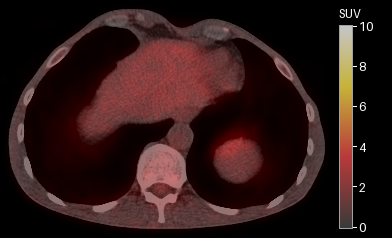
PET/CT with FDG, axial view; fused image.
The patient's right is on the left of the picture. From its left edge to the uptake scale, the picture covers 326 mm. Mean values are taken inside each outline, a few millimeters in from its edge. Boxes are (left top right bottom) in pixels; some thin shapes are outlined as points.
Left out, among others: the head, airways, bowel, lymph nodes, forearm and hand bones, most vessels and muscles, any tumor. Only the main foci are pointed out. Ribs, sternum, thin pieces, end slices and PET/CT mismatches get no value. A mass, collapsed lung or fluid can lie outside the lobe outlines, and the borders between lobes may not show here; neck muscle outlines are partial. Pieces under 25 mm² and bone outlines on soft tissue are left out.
Lower chest and upper abdomen.
[{"structure": "liver", "location": "(81 39 206 133)", "uptake": "SUVmean 2.1"}, {"structure": "left lower lobe", "location": "(187 83 306 207)", "uptake": "SUVmean 0.5"}, {"structure": "right lower lobe", "location": "(24 59 171 204)", "uptake": "SUVmean 0.5"}, {"structure": "right middle lobe", "location": "(49 28 135 72)", "uptake": "SUVmean 0.3"}, {"structure": "left upper lobe", "location": "(236 39 292 92)", "uptake": "SUVmean 0.5"}, {"structure": "spleen", "location": "(215 146 259 179)"}, {"structure": "myocardium", "location": "(218 66 238 90)"}, {"structure": "right ventricle", "location": "(199 51 228 75)"}, {"structure": "aorta", "location": "(167 123 194 148)", "uptake": "SUVmean 1.2"}, {"structure": "inferior vena cava", "location": "(130 102 154 121)", "uptake": "SUVmean 1.7"}, {"structure": "left deep back muscles", "location": "(167 202 217 225)", "uptake": "SUVmean 0.9"}, {"structure": "right deep back muscles", "location": "(110 202 155 224)", "uptake": "SUVmean 0.9"}, {"structure": "vertebra", "location": "(136 145 185 187) and (146 193 175 221)", "uptake": "SUVmean 1.7"}, {"structure": "right ribs", "location": "(49 48 68 65) and (24 88 34 104) and (18 123 23 141) and (24 156 31 176) and (47 193 63 204) and (93 201 117 211)"}, {"structure": "left ribs", "location": "(275 59 291 79) and (306 103 312 119) and (307 139 312 153) and (298 166 306 182) and (269 194 283 207) and (208 204 237 214)"}]